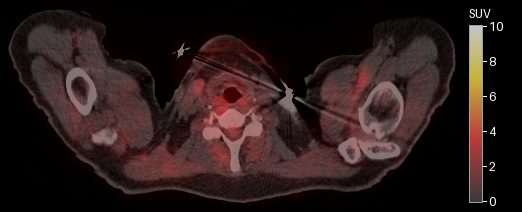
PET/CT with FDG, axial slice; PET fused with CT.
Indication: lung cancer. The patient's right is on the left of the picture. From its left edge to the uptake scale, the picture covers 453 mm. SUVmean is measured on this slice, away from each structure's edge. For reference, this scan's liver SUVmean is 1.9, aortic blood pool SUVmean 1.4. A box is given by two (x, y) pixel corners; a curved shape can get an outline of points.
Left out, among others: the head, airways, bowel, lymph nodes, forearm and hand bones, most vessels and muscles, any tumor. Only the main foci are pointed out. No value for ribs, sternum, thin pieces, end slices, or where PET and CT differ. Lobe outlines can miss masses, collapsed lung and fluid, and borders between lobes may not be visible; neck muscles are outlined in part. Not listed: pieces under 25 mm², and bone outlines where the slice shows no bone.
Level of the middle cervical spine.
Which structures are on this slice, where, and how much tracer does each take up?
[{"structure": "left deep back muscles (part)", "location": "(245, 143)-(267, 168)", "uptake": "SUVmean about 1.3"}, {"structure": "right deep back muscles (part)", "location": "(202, 149)-(224, 167)"}, {"structure": "left clavicle", "location": "(337, 138)-(359, 162)", "uptake": "SUVmean about 0.8"}, {"structure": "left humerus", "location": "(358, 81)-(403, 139)", "uptake": "SUVmean about 0.7"}, {"structure": "right humerus", "location": "(66, 67)-(96, 115)", "uptake": "SUVmean about 0.6"}, {"structure": "left scapula", "location": "(357, 140)-(399, 159)", "uptake": "SUVmean about 0.7"}, {"structure": "right scapula", "location": "(91, 129)-(115, 143)"}, {"structure": "cervical vertebrae (parts of two levels)", "location": "(205, 109)-(261, 127) and outline (254, 122) (258, 122) (261, 128) (251, 128) (245, 132) (238, 148) (239, 168) (232, 170) (231, 148) (222, 135) (209, 129) (218, 129) (226, 139) (236, 142) (242, 138) (246, 126) and (203, 128)-(219, 138) and (246, 129)-(261, 135)", "uptake": "SUVmean about 1.7"}]
A focus of increased uptake lies at the level of the middle of the neck, right of the midline, next to the spine, at (215, 98)-(228, 115); peak SUV 3.2 in this picture. A focus of increased uptake lies at the level of the middle of the neck, near the midline, in front of the spine, at (238, 100)-(246, 104); peak SUV 2.9 in this picture. At the edge of a vertebra, degenerative change or muscle can take up FDG; infection, inflammation or a tumor can look the same.